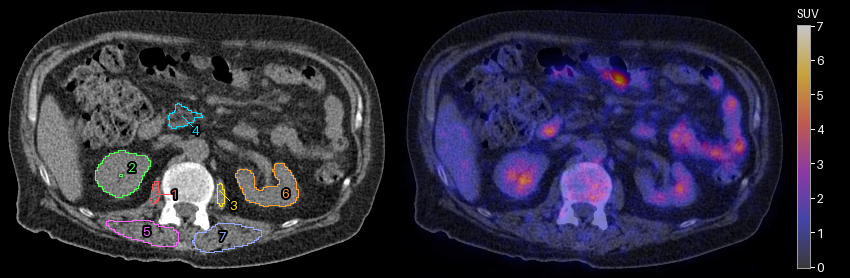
PET/CT with FDG, transverse slice; left: CT; right: fused PET/CT.
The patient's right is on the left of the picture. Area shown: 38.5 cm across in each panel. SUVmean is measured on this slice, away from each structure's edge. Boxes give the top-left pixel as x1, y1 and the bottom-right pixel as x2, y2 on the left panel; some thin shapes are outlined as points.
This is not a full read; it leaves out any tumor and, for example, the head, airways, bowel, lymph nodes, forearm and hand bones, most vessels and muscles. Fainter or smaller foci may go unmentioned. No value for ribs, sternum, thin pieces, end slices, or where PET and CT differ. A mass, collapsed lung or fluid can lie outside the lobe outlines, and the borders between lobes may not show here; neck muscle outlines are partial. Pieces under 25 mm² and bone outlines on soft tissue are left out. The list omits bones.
Abdominal level.
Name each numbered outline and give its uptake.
1: right psoas
2: right kidney, SUVmean about 2.3
3: left psoas
4: pancreas, SUVmean about 0.7
5: right deep back muscles, SUVmean about 0.8
6: left kidney, SUVmean about 2.0
7: left deep back muscles, SUVmean about 0.7
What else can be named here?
Liver: x1=37 y1=95 x2=81 y2=200; SUVmean about 1.4
Aorta: x1=185 y1=138 x2=208 y2=160; SUVmean about 1.3
Inferior vena cava: x1=160 y1=133 x2=178 y2=142
Increased uptake in or close to the right kidney lies at x1=121 y1=176 x2=131 y2=183; peak SUV 5.1 in this picture.
There is also increased uptake at x1=216 y1=74 x2=227 y2=84 (peak SUV 5.6 in this picture), outside the named organs.